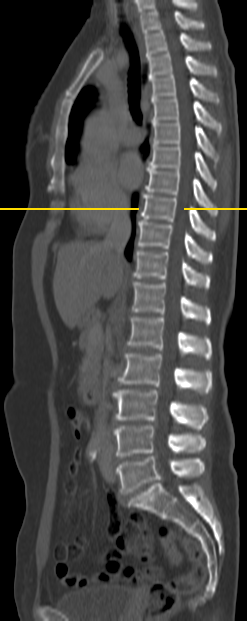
Sagittal CT along the spine; the yellow line, broken over the vertebra, marks the level of the next picture.
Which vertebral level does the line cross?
The line crosses the T9 vertebral body.
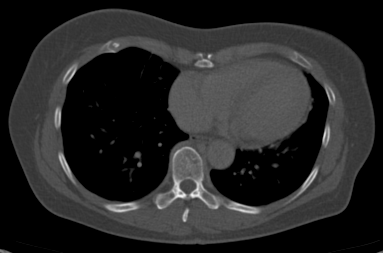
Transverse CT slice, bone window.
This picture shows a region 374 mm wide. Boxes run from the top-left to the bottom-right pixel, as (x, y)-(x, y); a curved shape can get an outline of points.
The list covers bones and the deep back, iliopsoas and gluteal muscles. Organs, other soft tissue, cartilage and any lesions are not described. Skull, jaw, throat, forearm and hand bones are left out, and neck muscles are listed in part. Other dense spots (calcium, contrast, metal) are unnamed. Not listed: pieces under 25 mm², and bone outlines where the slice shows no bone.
Structures:
Part of T8: (183, 208)-(188, 221)
T9 vertebra: (157, 147)-(217, 209)
Sternum: (196, 56)-(212, 66)
Left deep back muscles: (191, 202)-(242, 229)
Right deep back muscles: (135, 202)-(182, 229)
Right ribs: (100, 44)-(111, 52) and (63, 65)-(76, 84) and (55, 108)-(60, 129) and (58, 153)-(76, 184) and (106, 202)-(142, 212)
Left ribs: (291, 53)-(311, 67) and (325, 85)-(334, 104) and (323, 125)-(328, 147) and (285, 168)-(317, 204) and (219, 198)-(259, 212)